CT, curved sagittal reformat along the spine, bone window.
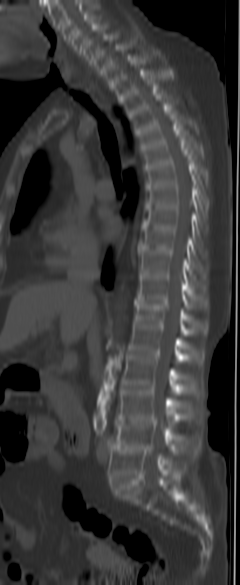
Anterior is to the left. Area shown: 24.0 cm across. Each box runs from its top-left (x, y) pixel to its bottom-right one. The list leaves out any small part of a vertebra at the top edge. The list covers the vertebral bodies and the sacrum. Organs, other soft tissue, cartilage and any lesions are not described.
The C2 vertebra is at (47, 0) to (69, 29) (cut by the top edge). C3: (63, 25) to (76, 39). The C4 vertebra is at (74, 35) to (87, 50). The C5 vertebra is at (85, 45) to (99, 59). C6: (95, 55) to (110, 69). The C7 vertebra is at (105, 69) to (122, 84). The T1 vertebra is at (116, 80) to (132, 96). T2 at (125, 95) to (144, 114). The T3 vertebra is at (132, 114) to (154, 129). The T4 vertebra is at (139, 130) to (163, 149). T5 at (144, 145) to (171, 164). T6 at (149, 165) to (176, 184). T7 at (150, 190) to (178, 205). T8: (149, 205) to (177, 229). T9 at (144, 230) to (173, 249). The T10 vertebra is at (142, 250) to (170, 274). The T11 vertebra is at (137, 280) to (166, 304). T12: (137, 305) to (164, 324). L1: (131, 328) to (161, 354). The L2 vertebra is at (123, 355) to (155, 384). L3: (121, 390) to (153, 419). L4 at (117, 425) to (154, 445). L5: (109, 445) to (143, 474). Sacrum and coccyx at (115, 475) to (212, 569).